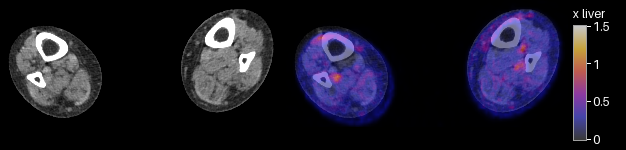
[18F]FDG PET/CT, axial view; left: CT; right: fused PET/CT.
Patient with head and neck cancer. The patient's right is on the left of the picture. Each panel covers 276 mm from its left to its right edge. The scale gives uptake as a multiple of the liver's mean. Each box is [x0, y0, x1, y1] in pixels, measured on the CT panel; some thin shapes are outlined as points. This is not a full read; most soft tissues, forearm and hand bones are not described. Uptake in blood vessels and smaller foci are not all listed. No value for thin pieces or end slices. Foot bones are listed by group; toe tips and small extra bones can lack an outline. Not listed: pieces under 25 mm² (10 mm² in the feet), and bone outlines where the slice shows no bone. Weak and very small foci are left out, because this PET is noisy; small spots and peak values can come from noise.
The slice passes through the lower legs.
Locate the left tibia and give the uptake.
At [205, 17, 235, 48]; mean uptake 0.1 times the liver's.
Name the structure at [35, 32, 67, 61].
Right tibia, mean uptake 0.2 times the liver's.
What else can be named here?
Right fibula: [27, 72, 45, 87]
Left fibula: [239, 51, 254, 72]